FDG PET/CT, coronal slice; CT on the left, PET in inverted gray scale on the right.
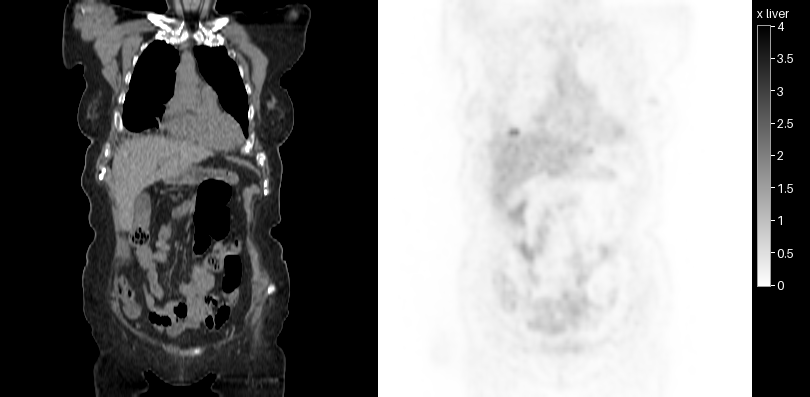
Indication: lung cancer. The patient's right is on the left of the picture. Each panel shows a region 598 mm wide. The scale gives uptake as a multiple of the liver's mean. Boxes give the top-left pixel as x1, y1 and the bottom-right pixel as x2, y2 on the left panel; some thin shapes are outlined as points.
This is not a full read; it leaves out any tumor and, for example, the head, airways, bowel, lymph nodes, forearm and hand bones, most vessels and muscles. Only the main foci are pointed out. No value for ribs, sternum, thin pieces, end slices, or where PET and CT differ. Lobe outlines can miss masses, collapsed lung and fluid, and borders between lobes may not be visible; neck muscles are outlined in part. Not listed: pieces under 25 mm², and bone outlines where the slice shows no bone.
The plane lies in the front part of the trunk.
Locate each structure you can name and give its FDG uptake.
The gallbladder is at x1=134 y1=194 x2=150 y2=212, mean uptake 0.8 times the liver's. Liver x1=111 y1=138 x2=212 y2=230: mean uptake on this slice 0.9 times the whole liver's mean. The right middle lobe is at x1=123 y1=94 x2=154 y2=130, mean uptake 0.3 times the liver's. The left upper lobe is at x1=195 y1=47 x2=247 y2=133, mean uptake 0.2 times the liver's. The right upper lobe is at x1=130 y1=41 x2=177 y2=115, mean uptake 0.2 times the liver's. Stomach, x1=165 y1=166 x2=214 y2=183, mean uptake 0.5 times the liver's. Myocardium: x1=212 y1=113 x2=242 y2=143. Right atrium x1=165 y1=97 x2=186 y2=130: mean uptake 0.6 times the liver's. Left ventricle: x1=222 y1=122 x2=234 y2=137. Right ventricle x1=178 y1=97 x2=228 y2=149: mean uptake 0.6 times the liver's. Aorta, x1=175 y1=53 x2=199 y2=108, mean uptake 0.7 times the liver's. The pulmonary artery is at x1=201 y1=84 x2=215 y2=96. Left ilium at x1=269 y1=284 x2=273 y2=293. Left clavicle x1=200 y1=19 x2=227 y2=37: mean uptake 0.4 times the liver's. Right clavicle, x1=149 y1=16 x2=183 y2=37, mean uptake 0.4 times the liver's. Sternum: x1=194 y1=31 x2=206 y2=43 and x1=177 y1=31 x2=187 y2=43. Right ribs: x1=156 y1=31 x2=164 y2=40 and x1=141 y1=44 x2=146 y2=49 and x1=133 y1=56 x2=137 y2=65 and x1=126 y1=75 x2=130 y2=83 and x1=119 y1=94 x2=124 y2=102 and x1=115 y1=113 x2=122 y2=130. Left ribs: x1=220 y1=38 x2=222 y2=43 and x1=228 y1=50 x2=234 y2=58 and x1=239 y1=69 x2=243 y2=77 and x1=246 y1=84 x2=250 y2=93 and x1=248 y1=106 x2=252 y2=121 and x1=247 y1=134 x2=252 y2=146 and x1=258 y1=153 x2=264 y2=158.